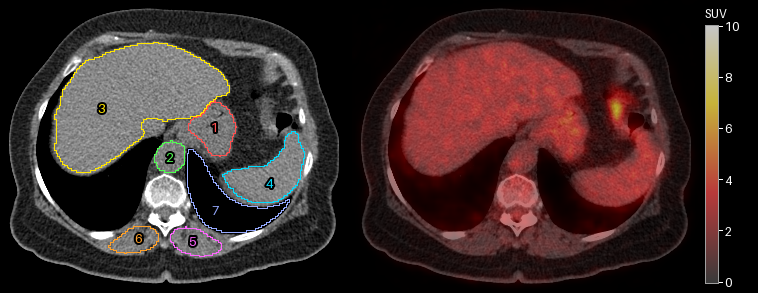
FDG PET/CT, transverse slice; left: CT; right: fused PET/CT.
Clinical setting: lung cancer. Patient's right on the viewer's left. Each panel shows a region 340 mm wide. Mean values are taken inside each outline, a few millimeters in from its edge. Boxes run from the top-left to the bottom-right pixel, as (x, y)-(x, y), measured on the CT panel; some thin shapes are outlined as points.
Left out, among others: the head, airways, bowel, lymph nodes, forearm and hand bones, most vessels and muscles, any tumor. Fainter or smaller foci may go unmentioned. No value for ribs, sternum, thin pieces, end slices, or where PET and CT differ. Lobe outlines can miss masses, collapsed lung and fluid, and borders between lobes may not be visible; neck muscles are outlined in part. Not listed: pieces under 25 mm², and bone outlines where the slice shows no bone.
Lower chest and upper abdomen.
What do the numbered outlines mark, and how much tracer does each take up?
1: stomach, SUVmean about 3.7, above the liver
2: aorta, SUVmean about 2.2, below the liver
3: liver, SUVmean about 2.9
4: spleen, SUVmean about 2.9, similar to the liver
5: left deep back muscles, SUVmean about 1.2
6: right deep back muscles, SUVmean about 1.1
7: left lower lobe, SUVmean about 0.6, well below the liver
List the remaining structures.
Right lower lobe: outline (59, 88) (50, 109) (47, 147) (56, 164) (67, 173) (74, 176) (100, 173) (133, 149) (120, 164) (107, 171) (103, 177) (106, 179) (141, 150) (139, 143) (151, 137) (158, 142) (147, 163) (138, 204) (120, 227) (109, 230) (85, 227) (71, 218) (48, 192) (37, 161) (37, 137) (48, 103); SUVmean about 0.8, well below the liver
Inferior vena cava: (142, 119)-(163, 133); SUVmean about 2.8, similar to the liver
Vertebrae (parts of two levels): (145, 174)-(184, 205) and (170, 213)-(183, 218) and (150, 217)-(183, 235); SUVmean about 2.9
Right ribs: (64, 59)-(79, 76) and (39, 102)-(46, 119) and (36, 168)-(53, 204) and (91, 233)-(113, 238)
Left ribs: (299, 109)-(304, 122) and (304, 153)-(312, 175) and (230, 231)-(260, 241)
A focus of increased uptake lies in the lower chest or upper abdomen, left of the midline, at (258, 99)-(270, 120); peak SUV 7.3 in this picture.